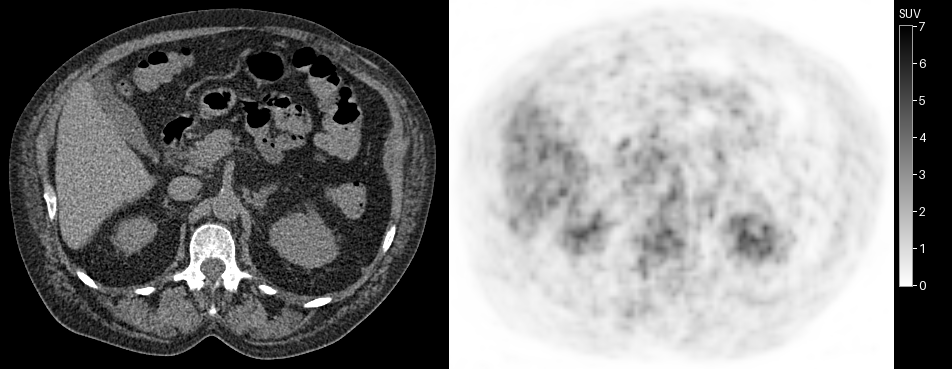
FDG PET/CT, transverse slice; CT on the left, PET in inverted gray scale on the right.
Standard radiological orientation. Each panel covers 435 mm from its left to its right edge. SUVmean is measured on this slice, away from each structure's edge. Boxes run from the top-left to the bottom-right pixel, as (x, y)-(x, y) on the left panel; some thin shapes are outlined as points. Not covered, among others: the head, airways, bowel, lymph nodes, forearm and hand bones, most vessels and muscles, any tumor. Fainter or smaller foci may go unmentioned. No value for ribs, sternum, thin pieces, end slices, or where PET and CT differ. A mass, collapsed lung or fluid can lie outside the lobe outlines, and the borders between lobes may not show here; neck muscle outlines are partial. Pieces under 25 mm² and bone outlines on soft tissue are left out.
Abdominal level.
Outlined structures:
Left adrenal gland: (251, 184)-(276, 209)
Right adrenal gland: (164, 198)-(170, 209)
Gallbladder: (91, 76)-(147, 147); SUVmean 1.1
Left kidney: (270, 210)-(338, 267); SUVmean 3.1
Right kidney: (111, 216)-(156, 252); SUVmean 3.5
Liver: (54, 82)-(155, 249); SUVmean 2.5
Pancreas: (188, 128)-(233, 167); SUVmean 1.8
Stomach: (245, 50)-(287, 83) and (201, 87)-(235, 118); SUVmean 0.6
Aorta: (211, 193)-(240, 220); SUVmean 2.5
Inferior vena cava: (168, 176)-(201, 200); SUVmean 2.1
Portal and splenic vein: (219, 145)-(230, 155)
Left deep back muscles: (221, 289)-(293, 335); SUVmean 0.9
Right deep back muscles: (120, 289)-(204, 332); SUVmean 1.2
Vertebra: (174, 224)-(250, 289); SUVmean 3.0
Right ribs: (44, 195)-(55, 217) and (77, 272)-(95, 286) and (136, 287)-(152, 294)
Left ribs: (384, 225)-(395, 249) and (261, 285)-(276, 294) and (307, 298)-(330, 306)
Increased uptake in or close to the left kidney lies at (290, 229)-(310, 249); peak SUV 4.9 in this picture. On PET there is increased uptake at (124, 230)-(140, 238) and (141, 222)-(148, 230), in or next to the right kidney (brightest of these: peak SUV 5.0 in this picture).